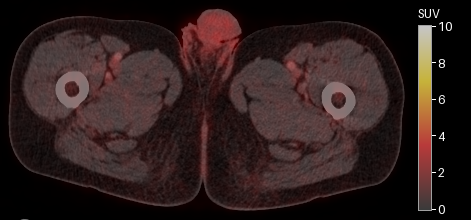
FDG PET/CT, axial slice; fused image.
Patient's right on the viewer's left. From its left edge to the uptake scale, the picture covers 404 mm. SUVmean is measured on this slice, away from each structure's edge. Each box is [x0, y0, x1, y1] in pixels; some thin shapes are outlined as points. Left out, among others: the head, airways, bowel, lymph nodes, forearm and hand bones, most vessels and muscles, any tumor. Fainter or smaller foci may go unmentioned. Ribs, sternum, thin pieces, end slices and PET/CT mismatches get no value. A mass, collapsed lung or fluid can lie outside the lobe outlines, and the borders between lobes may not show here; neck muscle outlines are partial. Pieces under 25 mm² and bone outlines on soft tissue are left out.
Upper thighs.
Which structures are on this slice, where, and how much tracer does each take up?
[{"structure": "left gluteus maximus", "location": "[270, 136, 354, 184]", "uptake": "SUVmean about 0.6"}, {"structure": "right gluteus maximus", "location": "[59, 132, 143, 178]", "uptake": "SUVmean about 0.5"}, {"structure": "left femur", "location": "[322, 82, 355, 119]", "uptake": "SUVmean about 0.7"}, {"structure": "right femur", "location": "[55, 71, 88, 107]", "uptake": "SUVmean about 0.8"}]